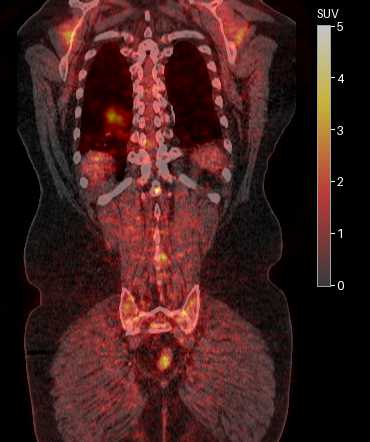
[18F]FDG PET/CT, coronal view; fused image.
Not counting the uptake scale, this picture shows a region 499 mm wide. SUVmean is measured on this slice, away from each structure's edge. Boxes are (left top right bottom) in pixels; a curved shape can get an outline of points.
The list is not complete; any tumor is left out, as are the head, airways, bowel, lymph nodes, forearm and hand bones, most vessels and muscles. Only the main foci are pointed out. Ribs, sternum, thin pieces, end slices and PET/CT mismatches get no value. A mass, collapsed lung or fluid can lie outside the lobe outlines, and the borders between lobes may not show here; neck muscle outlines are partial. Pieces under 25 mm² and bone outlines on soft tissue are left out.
The plane lies in the back part of the trunk.
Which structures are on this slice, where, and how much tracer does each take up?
Structures:
- Liver: (82 152 109 181); SUVmean 1.8
- Left lower lobe: (164 43 220 147); SUVmean 0.5
- Right lower lobe: (79 51 131 181) and (110 129 114 132); SUVmean 0.5
- Right upper lobe: (91 43 119 70)
- Spleen: (194 146 223 171)
- Left deep back muscles: (161 182 211 306) and (151 9 171 38); SUVmean 1.0
- Right deep back muscles: (101 187 156 308) and (122 11 145 40); SUVmean 1.1
- Left gluteus maximus: (183 300 267 441); SUVmean 0.7
- Right gluteus maximus: (56 298 142 441); SUVmean 0.8
- Left ilium: (182 285 199 330); SUVmean 2.0
- Right ilium: (119 287 135 329); SUVmean 2.0
- Sacrum: outline 158,305 169,311 179,309 182,316 187,318 190,329 185,332 181,329 176,319 168,316 158,308 152,316 143,318 138,330 127,334 132,318 138,317 140,311 145,313 146,311 151,311 and (148 320 170 332); SUVmean 1.9
- Left scapula: outline 213,0 222,0 220,5 215,7 215,14 220,19 223,35 228,41 232,41 234,45 235,55 231,65 227,57 220,24 213,13 202,5; SUVmean 1.5
- Right scapula: outline 69,0 78,0 83,4 87,4 92,0 98,1 96,5 85,11 72,36 67,56 67,70 63,80 59,70 60,60 68,51 72,32 82,16 81,9 78,6 69,5; SUVmean 0.9
- Vertebrae (parts of 16 levels): (145 11 149 20) and (143 28 151 36) and (124 34 133 42) and (160 34 168 44) and (138 39 157 51) and (132 51 144 63) and (150 51 161 61) and (138 67 142 83) and (153 67 156 81) and (136 86 142 100) and (152 86 157 98) and (153 101 158 113) and (138 103 143 115) and (139 118 143 128) and (154 118 159 126) and (155 131 162 143) and (140 135 144 145) and (157 144 170 168) and (136 150 149 173) and (160 169 172 183) and (136 172 148 184) and (149 180 160 196) and (141 193 144 198) and (168 193 170 196) and (155 204 159 218) and (154 227 158 242) and (154 245 158 259) and (155 266 158 271) and (157 281 160 284); SUVmean 1.3
- Right ribs: (94 32 119 40) and (121 49 131 55) and (84 51 93 59) and (130 66 135 74) and (79 69 85 80) and (132 81 137 91) and (76 88 81 98) and (133 99 135 108) and (75 109 79 117) and (132 114 137 124) and (73 129 79 139) and (131 131 138 141) and (127 152 135 162) and (73 154 79 164) and (80 178 85 186) and (115 178 131 192) and (97 197 109 205)
- Left ribs: (169 32 203 40) and (200 45 210 53) and (163 47 171 55) and (208 62 215 72) and (158 66 163 74) and (157 79 163 91) and (213 79 219 89) and (160 96 165 108) and (216 97 221 108) and (161 112 168 123) and (220 116 227 128) and (163 129 171 138) and (225 140 231 153) and (169 148 179 158) and (223 169 229 181) and (179 174 192 186) and (211 195 219 201)